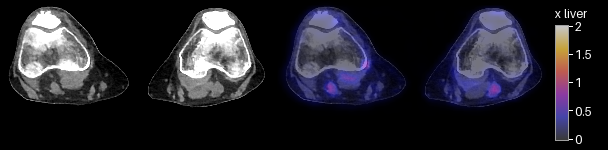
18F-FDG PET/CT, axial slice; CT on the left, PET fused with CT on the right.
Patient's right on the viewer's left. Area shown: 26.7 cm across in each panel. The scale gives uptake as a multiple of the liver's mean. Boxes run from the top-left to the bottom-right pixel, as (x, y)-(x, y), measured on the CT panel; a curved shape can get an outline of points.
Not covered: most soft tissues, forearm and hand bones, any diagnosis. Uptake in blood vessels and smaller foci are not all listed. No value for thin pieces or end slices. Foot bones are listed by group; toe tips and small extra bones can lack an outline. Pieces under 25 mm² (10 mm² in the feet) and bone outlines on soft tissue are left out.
At or near the knees.
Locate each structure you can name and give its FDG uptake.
Left femur, (180, 25)-(250, 78), mean uptake 0.1 times the liver's. The right femur is at (19, 27)-(88, 78), mean uptake 0.1 times the liver's. The left patella is at (202, 10)-(234, 29), mean uptake 0.1 times the liver's. Right patella (31, 10)-(59, 28): mean uptake 0.2 times the liver's.